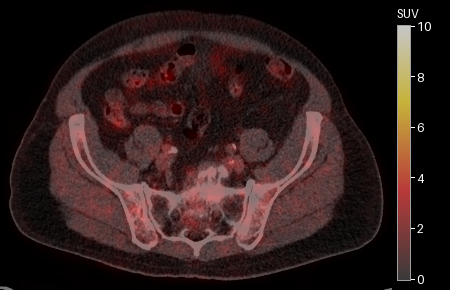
18F-FDG PET/CT, axial slice; PET fused with CT.
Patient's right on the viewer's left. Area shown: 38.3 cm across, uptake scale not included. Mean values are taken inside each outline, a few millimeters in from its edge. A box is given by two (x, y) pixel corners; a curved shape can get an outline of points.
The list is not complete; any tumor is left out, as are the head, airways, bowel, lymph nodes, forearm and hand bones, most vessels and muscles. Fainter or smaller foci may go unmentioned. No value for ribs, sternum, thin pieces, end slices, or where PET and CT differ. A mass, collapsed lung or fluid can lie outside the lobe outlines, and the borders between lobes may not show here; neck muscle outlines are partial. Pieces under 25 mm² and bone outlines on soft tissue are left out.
Pelvis.
The left iliac artery is at (226, 144)-(236, 152). Right iliac artery at (162, 144)-(176, 152). The left iliac vein is at (229, 157)-(244, 172). Right iliac vein: (156, 153)-(168, 169). Left paraspinal muscles, (203, 243)-(233, 259), mean SUV 1.0. The right paraspinal muscles are at (160, 241)-(190, 257), mean SUV 1.0. Left gluteus maximus (262, 210)-(330, 248): mean SUV 0.7. Right gluteus maximus, outline (62, 210) (78, 213) (115, 230) (132, 244) (132, 249) (126, 251) (79, 233) (65, 222), mean SUV 0.9. Left gluteus medius, outline (330, 132) (335, 133) (341, 146) (338, 192) (327, 202) (281, 225) (269, 225) (269, 215) (277, 201) (312, 177) (325, 159) (325, 141), mean SUV 1.0. The right gluteus medius is at (49, 144)-(125, 228), mean SUV 1.1. The left gluteus minimus is at (311, 135)-(324, 168). Right gluteus minimus: outline (65, 132) (67, 132) (76, 159) (87, 172) (88, 177) (83, 176) (69, 165) (63, 148) (63, 133). The left iliacus muscle is at (257, 110)-(307, 180), mean SUV 0.8. Left psoas muscle, (239, 129)-(272, 160), mean SUV 0.7. Right iliopsoas muscle, (86, 124)-(159, 182), mean SUV 0.8. Left iliac bone outline (306, 112) (318, 112) (322, 117) (315, 156) (310, 165) (272, 201) (258, 242) (252, 248) (243, 248) (237, 242) (237, 232) (248, 211) (249, 187) (251, 184) (275, 183) (296, 165) (308, 137): mean SUV 1.5. The right iliac bone is at outline (76, 113) (84, 115) (85, 142) (96, 165) (119, 183) (144, 187) (142, 194) (147, 217) (156, 237) (155, 245) (150, 248) (142, 248) (134, 242) (125, 210) (116, 193) (91, 176) (77, 159) (69, 131) (69, 118), mean SUV 1.6. Sacrum, (145, 167)-(250, 256), mean SUV 1.2.